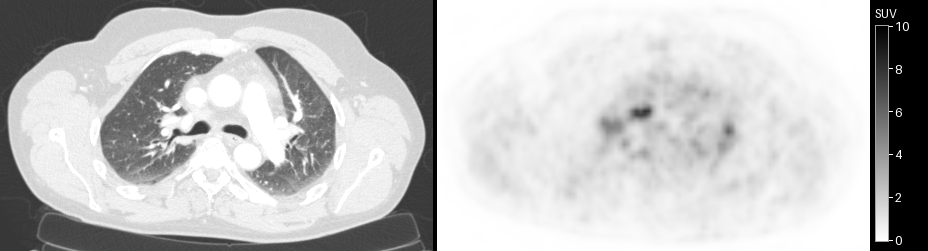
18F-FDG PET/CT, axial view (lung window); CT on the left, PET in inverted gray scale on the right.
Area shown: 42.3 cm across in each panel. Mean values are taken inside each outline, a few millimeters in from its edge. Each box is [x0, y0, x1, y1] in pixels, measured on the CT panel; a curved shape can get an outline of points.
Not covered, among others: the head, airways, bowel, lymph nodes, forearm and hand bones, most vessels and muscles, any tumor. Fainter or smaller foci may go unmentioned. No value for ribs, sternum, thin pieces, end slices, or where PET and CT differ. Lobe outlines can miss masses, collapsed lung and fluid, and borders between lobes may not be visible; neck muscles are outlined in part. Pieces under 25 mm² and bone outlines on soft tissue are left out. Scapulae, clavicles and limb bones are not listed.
Thoracic level.
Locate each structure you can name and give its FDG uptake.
Left lower lobe [248, 163, 302, 196]: SUVmean 1.1. Right lower lobe at [134, 172, 170, 184]. The left upper lobe is at [255, 46, 334, 190], SUVmean 1.0. Right upper lobe [100, 51, 222, 182] and [179, 108, 185, 114]: SUVmean 0.8. Aorta, [209, 74, 240, 105] and [234, 143, 260, 168], SUVmean 1.9. The pulmonary artery is at [243, 83, 282, 158], SUVmean 2.0. The left deep back muscles are at [215, 191, 257, 218], SUVmean 0.7. The right deep back muscles are at [168, 185, 205, 212], SUVmean 0.7. Sternum at [208, 39, 233, 54]. Vertebrae (parts of two levels) [195, 139, 230, 167] and [194, 171, 204, 178] and [218, 172, 228, 181] and [192, 176, 225, 198] and [231, 185, 247, 198]: SUVmean 2.4. Right ribs: [144, 49, 167, 67] and [91, 120, 99, 144] and [94, 160, 105, 178] and [177, 160, 195, 178] and [118, 186, 143, 198]. Left ribs: [331, 96, 344, 125] and [334, 145, 344, 168] and outline 231,164 241,176 270,197 273,202 253,201 239,181 231,175 229,171 and [300, 185, 325, 204].
Focal uptake in the chest, right of the midline, next to the right upper lobe, at [162, 101, 217, 141]: peak SUV 8.0 in this picture. There is a focus of increased uptake in the chest, left of the midline, next to the left upper lobe and the pulmonary artery (peak SUV 6.1 in this picture), at [284, 119, 298, 153]. Focal uptake in the chest, right of the midline, next to the right upper lobe, at [184, 138, 191, 147]: peak SUV 3.8 in this picture. There is a focus of increased uptake in the chest, near the midline (peak SUV 3.2 in this picture), at [219, 124, 226, 129].